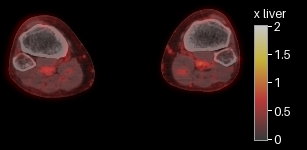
[18F]FDG PET/CT, transverse slice; PET fused with CT.
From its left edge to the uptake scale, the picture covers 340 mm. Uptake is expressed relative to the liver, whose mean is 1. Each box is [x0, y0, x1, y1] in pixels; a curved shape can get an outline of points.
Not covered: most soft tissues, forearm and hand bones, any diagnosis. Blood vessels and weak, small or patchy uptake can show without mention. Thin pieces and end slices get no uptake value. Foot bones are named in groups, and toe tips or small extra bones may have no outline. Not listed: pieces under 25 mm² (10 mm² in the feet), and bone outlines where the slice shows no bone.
At or near the knees.
Structures:
- Left fibula: [214, 48, 235, 66]; about 0.1 x liver
- Right fibula: [13, 53, 35, 70]; about 0.2 x liver
- Left tibia: [183, 18, 230, 51]; about 0.1 x liver
- Right tibia: [19, 24, 68, 58]; about 0.1 x liver